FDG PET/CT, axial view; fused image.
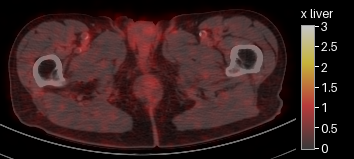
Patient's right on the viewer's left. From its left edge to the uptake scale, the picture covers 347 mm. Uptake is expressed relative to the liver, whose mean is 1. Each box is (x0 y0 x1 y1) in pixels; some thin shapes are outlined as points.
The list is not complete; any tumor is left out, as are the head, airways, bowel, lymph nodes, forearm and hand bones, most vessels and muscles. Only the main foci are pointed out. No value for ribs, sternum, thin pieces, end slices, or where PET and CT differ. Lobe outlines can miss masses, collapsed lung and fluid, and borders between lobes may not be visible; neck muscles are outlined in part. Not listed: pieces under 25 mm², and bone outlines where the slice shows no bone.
Upper thighs.
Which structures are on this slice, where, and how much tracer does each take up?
The left gluteus maximus is at (175 82 255 130), mean uptake 0.3 times the liver's. The right gluteus maximus is at (35 94 130 131), mean uptake 0.3 times the liver's. Left femur (225 44 263 76): mean uptake 0.1 times the liver's. Right femur (32 54 65 86): mean uptake 0.2 times the liver's.